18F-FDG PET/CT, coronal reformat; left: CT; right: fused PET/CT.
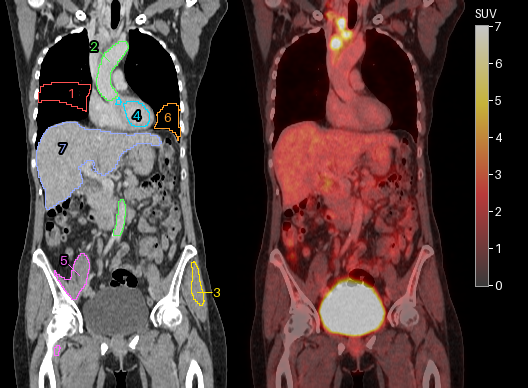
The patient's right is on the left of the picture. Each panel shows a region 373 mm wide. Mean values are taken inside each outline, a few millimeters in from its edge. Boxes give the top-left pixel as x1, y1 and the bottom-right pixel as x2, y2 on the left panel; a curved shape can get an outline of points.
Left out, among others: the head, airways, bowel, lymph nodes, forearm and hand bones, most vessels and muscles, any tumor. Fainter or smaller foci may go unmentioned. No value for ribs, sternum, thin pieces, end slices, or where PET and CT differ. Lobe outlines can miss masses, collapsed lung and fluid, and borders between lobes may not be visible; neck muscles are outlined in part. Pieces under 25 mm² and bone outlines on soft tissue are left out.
The plane lies in the middle of the trunk.
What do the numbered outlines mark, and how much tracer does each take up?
1: right middle lobe, SUVmean 0.5
2: aorta, SUVmean 2.0
3: left gluteus medius, SUVmean 1.1
4: left ventricle, SUVmean 1.7
5: right iliopsoas, SUVmean 1.3
6: left lower lobe, SUVmean 0.4
7: liver, SUVmean 2.5
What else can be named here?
Urinary bladder: x1=83 y1=292 x2=147 y2=335; peak above SUV 7, the top of the scale
Right lower lobe: x1=35 y1=101 x2=86 y2=145; SUVmean 0.4
Left upper lobe: x1=125 y1=28 x2=178 y2=113; SUVmean 0.4
Right upper lobe: x1=38 y1=30 x2=90 y2=85; SUVmean 0.4
Pancreas: x1=87 y1=186 x2=110 y2=211 and x1=125 y1=169 x2=138 y2=186; SUVmean 2.0
Stomach: x1=128 y1=144 x2=154 y2=173; SUVmean 2.2
Left thyroid lobe: x1=120 y1=0 x2=127 y2=16
Right thyroid lobe: x1=104 y1=6 x2=109 y2=27
Myocardium: outline 120,96 137,96 147,101 154,112 152,125 145,130 130,130 122,125 115,108 115,105 120,105 122,102; SUVmean 1.4
Right atrium: x1=87 y1=90 x2=107 y2=125; SUVmean 1.8
Right ventricle: x1=104 y1=105 x2=129 y2=130; SUVmean 2.0
Left common iliac artery: x1=116 y1=236 x2=119 y2=243
Left iliac artery: x1=148 y1=287 x2=150 y2=291
Right common iliac artery: outline 110,236 115,236 115,239 107,252 103,256 101,256 102,251 104,250 104,247 106,246
Right iliac artery: x1=88 y1=272 x2=93 y2=280
Left external iliac or femoral vein: x1=149 y1=292 x2=153 y2=301
Right iliac vein: x1=83 y1=279 x2=88 y2=295
Inferior vena cava: x1=104 y1=231 x2=105 y2=235
Portal and splenic vein: outline 87,161 92,161 89,165 91,171 111,180 111,188 102,185 94,177 85,175 79,167 and x1=123 y1=180 x2=128 y2=185; SUVmean 2.0
Pulmonary artery: x1=112 y1=69 x2=125 y2=89; SUVmean 1.9
Right gluteus medius: x1=26 y1=264 x2=41 y2=327; SUVmean 0.9
Left gluteus minimus: x1=181 y1=266 x2=194 y2=310; SUVmean 0.9
Right gluteus minimus: x1=40 y1=274 x2=51 y2=316; SUVmean 0.9
Left iliopsoas: x1=145 y1=259 x2=178 y2=297 and x1=174 y1=317 x2=189 y2=344; SUVmean 1.1
Left ilium and acetabulum: outline 188,244 194,247 195,252 187,259 182,268 180,282 178,283 178,303 168,306 164,314 159,317 159,325 154,325 150,320 151,311 157,302 167,295 181,260 183,249; SUVmean 1.3
Left pubic bone: x1=130 y1=336 x2=137 y2=348
Right ilium and acetabulum: outline 38,247 44,253 51,273 77,307 82,321 81,333 79,324 69,316 54,316 52,312 54,296 52,295 49,279 40,264 33,260 33,253; SUVmean 1.2
Right inferior pubic (ischiopubic) ramus: x1=101 y1=343 x2=106 y2=353
Left clavicle: x1=136 y1=15 x2=145 y2=23
Right clavicle: x1=76 y1=11 x2=84 y2=20
Left femur: x1=185 y1=360 x2=202 y2=387 and x1=162 y1=307 x2=181 y2=325; SUVmean 0.6
Right femur: x1=38 y1=313 x2=75 y2=387; SUVmean 0.6
Left humerus: x1=186 y1=0 x2=195 y2=6
Right humerus: x1=29 y1=0 x2=43 y2=6
Right ribs: x1=71 y1=28 x2=82 y2=35 and x1=54 y1=36 x2=60 y2=42 and x1=43 y1=49 x2=47 y2=53 and x1=38 y1=58 x2=41 y2=63 and x1=35 y1=71 x2=39 y2=78 and x1=34 y1=88 x2=37 y2=98 and x1=33 y1=109 x2=37 y2=117 and x1=32 y1=133 x2=35 y2=141 and x1=31 y1=159 x2=34 y2=166
Left ribs: x1=139 y1=28 x2=150 y2=35 and x1=160 y1=41 x2=164 y2=48 and x1=170 y1=52 x2=174 y2=59 and x1=175 y1=66 x2=178 y2=72 and x1=179 y1=81 x2=181 y2=91 and x1=181 y1=101 x2=183 y2=111 and x1=179 y1=122 x2=183 y2=130 and x1=181 y1=148 x2=184 y2=155 and x1=181 y1=169 x2=185 y2=177
On PET there is increased uptake at x1=82 y1=277 x2=147 y2=335, in or next to the urinary bladder (peak above SUV 7, the top of the scale).
Increased uptake in the chest, near the midline covers x1=89 y1=13 x2=115 y2=53 (peak above SUV 7, the top of the scale).